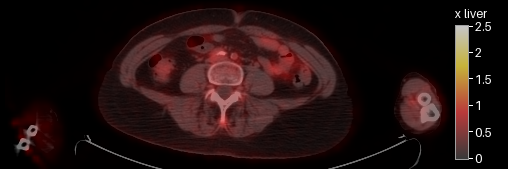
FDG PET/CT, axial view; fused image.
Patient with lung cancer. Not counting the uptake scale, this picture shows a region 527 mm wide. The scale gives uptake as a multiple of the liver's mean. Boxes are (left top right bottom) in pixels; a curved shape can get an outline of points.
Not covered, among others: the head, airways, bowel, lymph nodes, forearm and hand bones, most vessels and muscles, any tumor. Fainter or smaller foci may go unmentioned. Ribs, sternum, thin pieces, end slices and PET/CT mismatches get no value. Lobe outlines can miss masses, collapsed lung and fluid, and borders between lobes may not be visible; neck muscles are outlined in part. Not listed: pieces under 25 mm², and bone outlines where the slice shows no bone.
The slice passes through the abdomen.
Left common iliac artery at (231 53 237 59). The right common iliac artery is at (212 48 223 55). The left common iliac vein is at (218 57 226 59). The right common iliac vein is at (208 56 217 62). The left deep back muscles are at (228 102 275 136), mean uptake 0.3 times the liver's. Right deep back muscles, (170 100 218 135), mean uptake 0.3 times the liver's. The left psoas is at (247 66 272 94), mean uptake 0.2 times the liver's. Right psoas (180 64 204 91): mean uptake 0.3 times the liver's. Vertebrae (parts of two levels) (208 62 243 85) and (205 90 212 96) and outline 214,93 222,100 226,100 232,95 236,95 237,97 225,109 223,122 221,122 222,113 218,103 211,99: mean uptake 0.5 times the liver's.